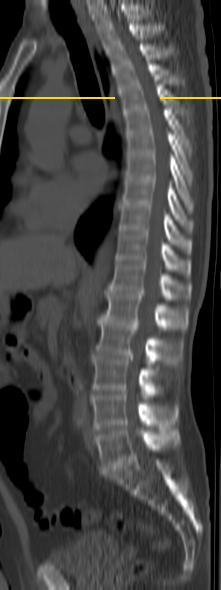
The yellow line on this side view shows where the following axial slice lies.
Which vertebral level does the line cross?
The line crosses the T5 vertebral body.
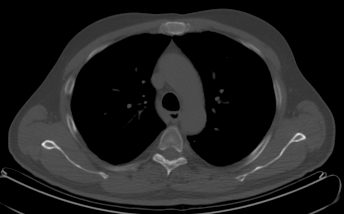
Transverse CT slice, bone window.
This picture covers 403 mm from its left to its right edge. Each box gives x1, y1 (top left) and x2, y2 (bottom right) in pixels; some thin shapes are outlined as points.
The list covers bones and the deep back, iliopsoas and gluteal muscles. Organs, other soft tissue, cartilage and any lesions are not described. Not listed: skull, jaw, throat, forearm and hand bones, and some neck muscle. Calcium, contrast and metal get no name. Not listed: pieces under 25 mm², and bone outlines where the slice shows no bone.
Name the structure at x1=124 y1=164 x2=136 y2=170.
Right 6th rib.
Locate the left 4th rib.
At x1=274 y1=82 x2=280 y2=106.
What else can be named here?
T5 vertebra: x1=158 y1=127 x2=182 y2=151 and x1=153 y1=154 x2=186 y2=173
Right 3rd rib: x1=87 y1=45 x2=106 y2=60
Right deep back muscles: x1=135 y1=164 x2=164 y2=184
Left deep back muscles: x1=172 y1=166 x2=201 y2=184
Left 5th rib: x1=244 y1=136 x2=269 y2=165
Left scapula: outline 296,133 302,133 305,137 300,141 291,142 279,157 267,165 247,174 242,180 237,178 257,166 264,165 274,159
Sternum: x1=161 y1=22 x2=188 y2=33
Right 4th rib: x1=65 y1=78 x2=73 y2=94
Right 5th rib: x1=67 y1=115 x2=76 y2=138
Right scapula: outline 47,139 55,142 76,164 90,171 102,172 107,176 104,178 98,173 89,172 78,167 56,148 47,149 43,147 42,143
Left 3rd rib: x1=243 y1=42 x2=261 y2=55